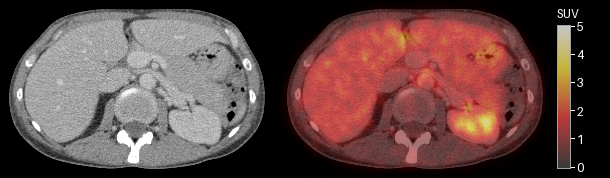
[18F]FDG PET/CT, axial view; CT on the left, PET fused with CT on the right.
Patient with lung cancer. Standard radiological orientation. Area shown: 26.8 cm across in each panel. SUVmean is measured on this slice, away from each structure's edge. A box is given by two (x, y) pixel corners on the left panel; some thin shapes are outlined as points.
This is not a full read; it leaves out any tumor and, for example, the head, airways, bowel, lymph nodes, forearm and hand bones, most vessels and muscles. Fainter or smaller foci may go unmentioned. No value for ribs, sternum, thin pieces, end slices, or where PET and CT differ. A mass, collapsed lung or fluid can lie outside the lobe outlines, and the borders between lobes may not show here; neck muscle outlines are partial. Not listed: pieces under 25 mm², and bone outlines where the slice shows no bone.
The slice passes through the abdomen.
[{"structure": "left kidney", "location": "(169, 106)-(221, 144)", "uptake": "SUVmean 2.7, above the liver"}, {"structure": "liver", "location": "(24, 20)-(127, 141) and (131, 20)-(219, 55)", "uptake": "SUVmean 1.8"}, {"structure": "pancreas", "location": "outline (145, 48) (190, 60) (196, 66) (197, 75) (205, 82) (214, 83) (221, 91) (219, 104) (205, 91) (197, 95) (172, 82) (166, 75) (165, 59) (138, 50)", "uptake": "SUVmean 1.8, similar to the liver"}, {"structure": "stomach", "location": "(197, 45)-(231, 79)", "uptake": "SUVmean 2.0, similar to the liver"}, {"structure": "aorta", "location": "(138, 72)-(156, 88)"}, {"structure": "inferior vena cava", "location": "(100, 68)-(130, 91)", "uptake": "SUVmean 1.1, below the liver"}, {"structure": "portal and splenic vein", "location": "(128, 49)-(165, 68)", "uptake": "SUVmean 1.3, below the liver"}, {"structure": "left deep back muscles", "location": "(143, 139)-(197, 165)", "uptake": "SUVmean 0.6"}, {"structure": "right deep back muscles", "location": "(71, 137)-(127, 164)", "uptake": "SUVmean 0.6"}, {"structure": "left psoas", "location": "(158, 105)-(165, 127)"}, {"structure": "right psoas", "location": "(103, 103)-(111, 127)"}, {"structure": "vertebrae (parts of two levels)", "location": "(121, 88)-(134, 96) and (117, 131)-(125, 141) and (120, 134)-(131, 144) and (128, 136)-(150, 162)"}, {"structure": "right ribs", "location": "(17, 89)-(22, 97) and (33, 122)-(39, 129)"}, {"structure": "left ribs", "location": "(243, 59)-(250, 68) and (249, 90)-(254, 100) and (229, 127)-(237, 135)"}]
Increased uptake in or close to the left kidney lies at (205, 119)-(209, 125); peak SUV 4.4 in this picture.